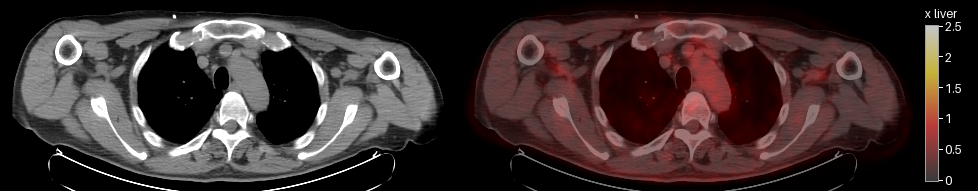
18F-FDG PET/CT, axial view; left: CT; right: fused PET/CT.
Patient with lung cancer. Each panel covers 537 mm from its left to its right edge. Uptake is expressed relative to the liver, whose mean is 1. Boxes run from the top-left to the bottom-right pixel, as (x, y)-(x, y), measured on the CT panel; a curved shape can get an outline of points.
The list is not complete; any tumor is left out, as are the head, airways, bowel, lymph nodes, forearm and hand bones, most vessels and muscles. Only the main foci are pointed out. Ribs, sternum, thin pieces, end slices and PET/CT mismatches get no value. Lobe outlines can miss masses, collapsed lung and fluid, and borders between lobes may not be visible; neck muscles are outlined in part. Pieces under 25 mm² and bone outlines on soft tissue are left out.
Chest.
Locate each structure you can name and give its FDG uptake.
Left lower lobe at (266, 134)-(289, 144). Left upper lobe, (257, 49)-(319, 140), mean uptake 0.2 times the liver's. The right upper lobe is at (138, 47)-(221, 142), mean uptake 0.3 times the liver's. Aorta, (230, 57)-(268, 110), mean uptake 0.6 times the liver's. Left deep back muscles, (235, 141)-(260, 162), mean uptake 0.3 times the liver's. Right deep back muscles, (197, 140)-(225, 161), mean uptake 0.3 times the liver's. The left humerus is at (374, 51)-(399, 79), mean uptake 0.2 times the liver's. Right humerus, (55, 34)-(81, 64), mean uptake 0.2 times the liver's. The left scapula is at outline (351, 104) (357, 106) (352, 120) (321, 150) (300, 158) (298, 156) (300, 153) (321, 148) (336, 134) (343, 123) (346, 110). Right scapula: outline (98, 97) (103, 98) (110, 122) (119, 136) (134, 150) (145, 152) (144, 158) (131, 153) (108, 121) (95, 112) (91, 101) (92, 98). Sternum at (199, 20)-(258, 40). Vertebrae (parts of two levels), (225, 92)-(241, 100) and (219, 98)-(248, 128) and outline (214, 131) (223, 131) (230, 135) (244, 131) (249, 135) (237, 142) (230, 152) (229, 158) (226, 145) (213, 135), mean uptake 0.5 times the liver's. Right ribs: (133, 48)-(149, 77) and (134, 107)-(144, 125) and outline (209, 129) (211, 129) (210, 132) (198, 148) (177, 155) (171, 154) (173, 150) (185, 145) and (145, 132)-(161, 146). The left ribs are at (312, 62)-(323, 84) and (317, 104)-(326, 123) and (296, 132)-(313, 147).